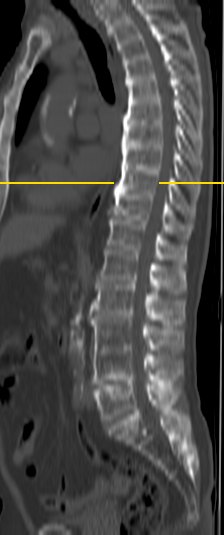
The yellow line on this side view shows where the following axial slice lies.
The line crosses the T10 vertebral body.
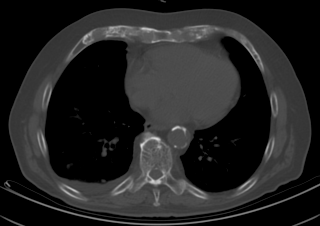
Transverse CT slice, bone window.
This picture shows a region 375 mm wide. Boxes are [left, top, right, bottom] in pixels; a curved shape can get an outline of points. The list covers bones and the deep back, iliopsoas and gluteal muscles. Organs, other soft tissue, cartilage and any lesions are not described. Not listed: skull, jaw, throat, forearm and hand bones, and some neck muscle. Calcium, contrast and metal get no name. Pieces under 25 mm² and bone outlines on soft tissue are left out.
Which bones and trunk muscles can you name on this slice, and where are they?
Labeled structures:
Part of T9: [153, 189, 158, 205]
T10 vertebra: [130, 135, 183, 194]
Left 6th rib: [242, 39, 263, 72]
Left 7th rib: [270, 93, 277, 117]
Left 8th rib: [264, 139, 273, 161]
Left 9th rib: [232, 178, 255, 196]
Left 10th rib: [180, 180, 206, 198]
Right 6th rib: [66, 40, 86, 62]
Right 7th rib: [42, 79, 51, 109]
Right 8th rib: [37, 129, 46, 157]
Right 9th rib: outline 56,180 76,190 87,200 80,200 69,195 56,184
Right 10th rib: [111, 177, 132, 195]
Sternum: [149, 29, 177, 42]
Left deep back muscles: [161, 190, 197, 205]
Right deep back muscles: [113, 189, 152, 203]